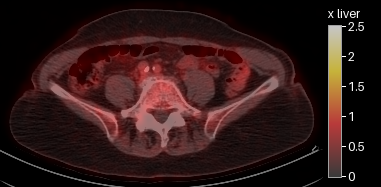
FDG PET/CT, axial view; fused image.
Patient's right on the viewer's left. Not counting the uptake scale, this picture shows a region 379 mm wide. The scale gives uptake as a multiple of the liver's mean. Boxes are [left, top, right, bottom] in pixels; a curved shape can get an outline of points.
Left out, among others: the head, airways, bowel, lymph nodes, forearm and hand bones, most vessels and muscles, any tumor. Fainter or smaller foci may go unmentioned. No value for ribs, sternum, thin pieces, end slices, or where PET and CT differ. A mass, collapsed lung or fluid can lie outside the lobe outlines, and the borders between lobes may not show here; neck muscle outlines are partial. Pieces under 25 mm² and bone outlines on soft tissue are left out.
Lower abdomen, at the iliac crests.
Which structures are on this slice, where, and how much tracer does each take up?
Left common iliac artery at [153, 64, 160, 72]. Right common iliac artery: [139, 62, 148, 72]. Right common iliac vein at [139, 74, 144, 84]. Left paraspinal muscles [170, 128, 204, 154]: about 0.3 x liver. The right paraspinal muscles are at [118, 128, 158, 155], about 0.3 x liver. Left gluteus medius at outline 259,96 264,96 260,105 228,125 222,125 232,112. Right gluteus medius: outline 61,100 70,101 91,113 99,120 102,127 98,128 71,112 61,103. Left psoas muscle, [184, 71, 212, 102], about 0.3 x liver. Right psoas muscle [105, 76, 133, 104]: about 0.3 x liver. The left iliac bone is at outline 272,77 277,79 275,88 251,98 228,113 220,121 212,138 205,134 204,127 209,113 245,98, about 0.5 x liver. Right iliac bone outline 53,83 76,99 111,114 117,125 117,133 113,139 107,136 102,122 94,114 55,93 50,88: about 0.5 x liver. The vertebra is at outline 157,80 172,83 184,101 198,111 193,115 180,112 176,107 146,108 144,111 159,124 163,124 172,113 176,114 181,123 166,132 167,141 163,146 161,135 156,130 141,129 145,120 143,117 122,115 122,111 136,104 147,84, about 0.7 x liver.